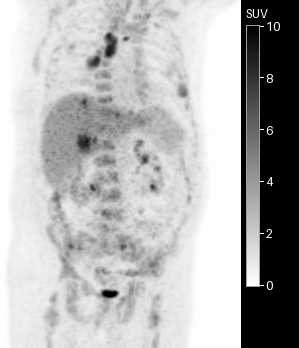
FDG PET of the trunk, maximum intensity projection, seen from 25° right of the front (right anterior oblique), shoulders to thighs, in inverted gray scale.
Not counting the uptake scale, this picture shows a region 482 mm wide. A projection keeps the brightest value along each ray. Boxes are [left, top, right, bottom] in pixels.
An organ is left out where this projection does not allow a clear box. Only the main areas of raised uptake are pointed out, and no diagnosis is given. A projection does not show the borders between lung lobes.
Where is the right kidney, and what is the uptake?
At [62, 157, 93, 209]; peak SUV 4.7 in this picture.
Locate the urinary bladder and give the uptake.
At [97, 286, 124, 300]; peak above SUV 10, the top of the scale.
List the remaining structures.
Left kidney: [131, 140, 169, 197]; peak SUV 8.1 in this picture
Liver: [38, 92, 160, 194]; projected value about SUV 3.8
Spleen: [131, 104, 187, 155]; projected value about SUV 2.6
A focus of increased uptake lies over the liver, at [76, 131, 95, 155]; peak SUV 9.5 in this picture. Increased uptake in the chest, right of the midline covers [103, 31, 118, 59] (peak SUV 9.4 in this picture). Focal uptake in the chest, right of the midline, at [86, 50, 102, 69]: peak SUV 8.4 in this picture. There is a focus of increased uptake over the liver (peak SUV 7.7 in this picture), at [77, 98, 88, 110]. A focus of increased uptake lies in the chest, near the midline, at [121, 35, 130, 41]; peak SUV 7.2 in this picture. A focus of increased uptake lies over a left rib, at [178, 86, 187, 96]; peak SUV 5.6 in this picture.
Further areas of uptake project over the abdomen or pelvis at [52, 193, 60, 203], [94, 182, 100, 195], [88, 184, 95, 191] and [67, 242, 74, 249]; brightest of these: peak SUV 7.5 in this picture.